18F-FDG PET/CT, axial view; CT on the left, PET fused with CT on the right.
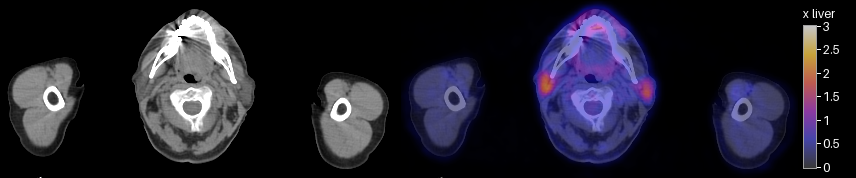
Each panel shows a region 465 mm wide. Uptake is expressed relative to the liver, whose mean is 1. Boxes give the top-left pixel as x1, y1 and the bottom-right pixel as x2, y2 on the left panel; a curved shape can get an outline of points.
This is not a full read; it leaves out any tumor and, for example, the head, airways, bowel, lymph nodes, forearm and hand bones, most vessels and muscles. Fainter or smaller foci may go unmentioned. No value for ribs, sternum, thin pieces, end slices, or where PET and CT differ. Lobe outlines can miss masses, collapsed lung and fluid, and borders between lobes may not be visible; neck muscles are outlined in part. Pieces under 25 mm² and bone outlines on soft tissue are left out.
Level of the upper cervical spine.
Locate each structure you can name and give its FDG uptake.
On this slice:
Left humerus: x1=331 y1=98 x2=350 y2=121; mean uptake 0.2 times the liver's
Right humerus: x1=43 y1=86 x2=63 y2=111; mean uptake 0.2 times the liver's
Cervical vertebra: x1=171 y1=88 x2=211 y2=129; mean uptake 0.6 times the liver's
A focus of increased uptake lies at the level of the upper neck, far right of the midline, at x1=139 y1=74 x2=151 y2=93; peak uptake 2.1 times the liver's mean. A focus of increased uptake lies at the level of the upper neck, far left of the midline, at x1=241 y1=83 x2=249 y2=97; peak uptake 1.7 times the liver's mean. There is a focus of increased uptake at the level of the upper neck, over 4 cm in front of the spine, near the midline (peak uptake 1.5 times the liver's mean), at x1=192 y1=26 x2=200 y2=28.